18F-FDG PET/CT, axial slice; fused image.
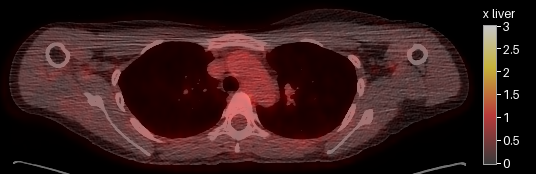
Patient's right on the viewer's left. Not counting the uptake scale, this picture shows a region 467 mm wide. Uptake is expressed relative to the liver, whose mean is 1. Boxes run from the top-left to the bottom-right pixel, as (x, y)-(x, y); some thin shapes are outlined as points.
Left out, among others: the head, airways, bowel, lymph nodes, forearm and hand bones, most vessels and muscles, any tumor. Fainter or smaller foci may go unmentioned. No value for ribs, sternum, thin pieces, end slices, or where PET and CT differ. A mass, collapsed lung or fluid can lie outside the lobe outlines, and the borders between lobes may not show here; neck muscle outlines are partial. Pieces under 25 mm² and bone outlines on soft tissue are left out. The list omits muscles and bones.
Thoracic level.
[{"structure": "left lower lobe", "location": "(257, 106)-(339, 137)", "uptake": "mean uptake 0.3 times the liver's"}, {"structure": "right lower lobe", "location": "(143, 117)-(212, 137)", "uptake": "mean uptake 0.3 times the liver's"}, {"structure": "left upper lobe", "location": "(259, 43)-(356, 119)", "uptake": "mean uptake 0.2 times the liver's"}, {"structure": "right upper lobe", "location": "(119, 42)-(228, 122)", "uptake": "mean uptake 0.2 times the liver's"}, {"structure": "aorta", "location": "(234, 59)-(273, 101)", "uptake": "mean uptake 0.8 times the liver's"}]